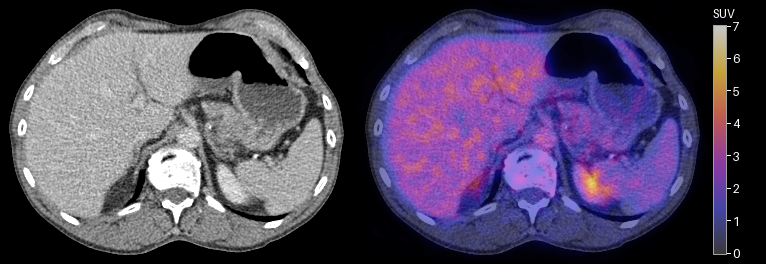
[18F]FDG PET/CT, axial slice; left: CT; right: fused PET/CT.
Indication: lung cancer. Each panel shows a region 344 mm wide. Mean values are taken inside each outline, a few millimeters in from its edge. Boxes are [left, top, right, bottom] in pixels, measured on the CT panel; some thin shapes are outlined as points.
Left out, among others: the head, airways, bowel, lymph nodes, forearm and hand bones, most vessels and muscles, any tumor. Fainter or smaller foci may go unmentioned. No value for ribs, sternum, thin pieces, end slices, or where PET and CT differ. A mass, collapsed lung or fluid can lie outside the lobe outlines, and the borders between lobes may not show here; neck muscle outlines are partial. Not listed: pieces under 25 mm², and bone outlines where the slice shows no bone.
Abdominal level.
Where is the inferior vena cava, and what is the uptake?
At [135, 126, 161, 140]; SUVmean 2.0, below the liver.
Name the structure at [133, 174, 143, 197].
Right lower lobe.
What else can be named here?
Liver: [25, 32, 206, 216]; SUVmean 2.8
Pancreas: [205, 101, 240, 131]; SUVmean 2.3, below the liver
Portal and splenic vein: [132, 94, 144, 108] and [267, 157, 274, 165]
Left ribs: [322, 95, 331, 108] and [327, 130, 334, 145] and [315, 177, 326, 194] and [206, 196, 224, 211] and [266, 220, 281, 226]
Aorta: [176, 127, 200, 146]; SUVmean 2.8, similar to the liver
Left kidney: [216, 164, 248, 203]; SUVmean 3.7, above the liver
Left deep back muscles: [182, 209, 258, 242]; SUVmean 0.8
Vertebra: [149, 152, 200, 194] and [162, 200, 191, 222]; SUVmean 2.3
Left adrenal gland: [207, 137, 224, 156]
Right adrenal gland: [132, 141, 144, 165]
Right deep back muscles: [90, 209, 169, 243]; SUVmean 0.7
Spleen: [236, 118, 323, 214]; SUVmean 2.1, below the liver
Right ribs: [48, 55, 57, 63] and [24, 86, 34, 99] and [18, 120, 24, 134] and [24, 167, 34, 185] and [118, 203, 140, 214] and [61, 212, 77, 223]
On PET there is increased uptake at [227, 172, 245, 194], in or next to the left kidney (peak SUV 6.1 in this picture).